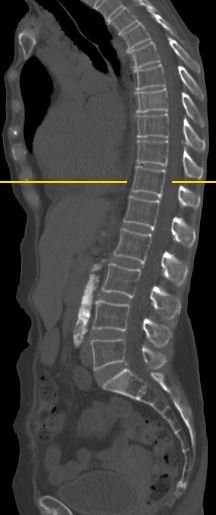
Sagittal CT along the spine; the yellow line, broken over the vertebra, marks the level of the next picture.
Level: T12.
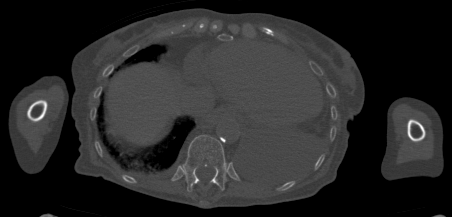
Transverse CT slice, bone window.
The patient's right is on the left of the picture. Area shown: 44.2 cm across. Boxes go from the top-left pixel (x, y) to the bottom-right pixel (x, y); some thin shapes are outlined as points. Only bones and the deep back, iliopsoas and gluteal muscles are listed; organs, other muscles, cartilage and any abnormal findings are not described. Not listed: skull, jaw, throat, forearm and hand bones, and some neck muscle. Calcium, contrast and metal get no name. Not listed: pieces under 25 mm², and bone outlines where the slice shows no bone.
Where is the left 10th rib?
At (315, 154) to (323, 169).
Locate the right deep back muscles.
At (158, 184) to (200, 200).
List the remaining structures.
Left 6th rib: (309, 61) to (322, 75)
Right 8th rib: (93, 87) to (102, 97)
T12 vertebra: (183, 134) to (226, 190)
Left 12th rib: (227, 163) to (239, 180)
Left 9th rib: (330, 127) to (336, 140)
Right 9th rib: (90, 107) to (95, 120)
Left 11th rib: (277, 181) to (294, 190)
Left 8th rib: (330, 107) to (337, 120)
Left humerus: (407, 118) to (425, 141)
Right humerus: (27, 99) to (47, 122)
Left 7th rib: (326, 84) to (336, 97)
Sternum: (220, 34) to (230, 39)
Right 12th rib: (172, 166) to (183, 180)
Right 11th rib: (123, 175) to (135, 183)
Right 7th rib: (103, 65) to (112, 75)
Right 6th rib: (123, 45) to (139, 57)
Right 10th rib: (95, 142) to (102, 157)
Left deep back muscles: (212, 184) to (257, 201)